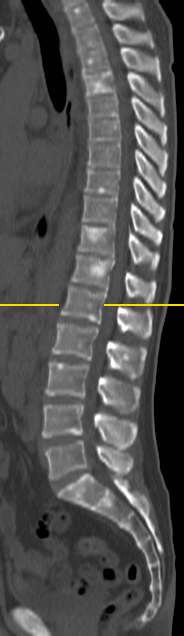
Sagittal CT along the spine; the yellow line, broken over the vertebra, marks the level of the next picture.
The slice is at L1.
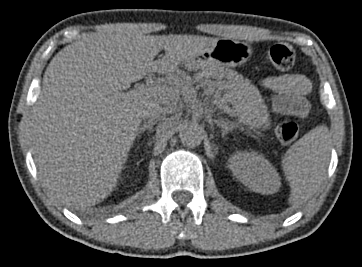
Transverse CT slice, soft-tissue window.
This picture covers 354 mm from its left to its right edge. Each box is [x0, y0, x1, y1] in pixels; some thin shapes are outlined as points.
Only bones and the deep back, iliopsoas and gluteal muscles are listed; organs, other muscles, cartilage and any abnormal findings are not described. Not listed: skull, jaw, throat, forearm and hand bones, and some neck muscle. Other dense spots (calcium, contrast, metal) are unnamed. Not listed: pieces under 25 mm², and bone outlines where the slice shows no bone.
Labeled structures:
- L1: [144, 151, 206, 224]
- Left rib 9: [324, 82, 334, 107]
- Left rib 10: [329, 149, 336, 173]
- Left rib 11: [284, 212, 300, 225]
- Left rib 12: [230, 214, 246, 221]
- Right rib 9: [27, 79, 39, 101]
- Right rib 10: [26, 151, 35, 176]
- Right rib 11: [64, 209, 80, 222]
- Right rib 12: [106, 216, 123, 222]
- Left paraspinal muscles: [189, 214, 268, 247]
- Right paraspinal muscles: [100, 214, 177, 245]
- Right psoas muscle: [149, 177, 156, 193]